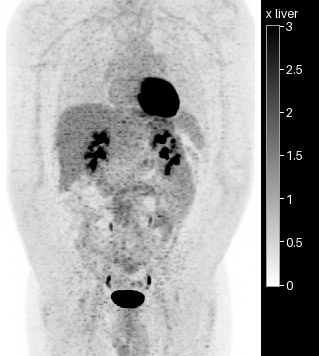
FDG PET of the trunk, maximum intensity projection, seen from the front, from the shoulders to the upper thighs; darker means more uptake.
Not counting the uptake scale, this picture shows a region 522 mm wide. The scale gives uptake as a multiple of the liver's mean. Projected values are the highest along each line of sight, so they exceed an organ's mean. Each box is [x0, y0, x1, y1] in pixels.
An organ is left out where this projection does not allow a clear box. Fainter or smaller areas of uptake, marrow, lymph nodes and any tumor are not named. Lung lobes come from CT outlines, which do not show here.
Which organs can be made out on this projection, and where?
| Structure | Location | Uptake |
|---|---|---|
| heart | [106, 62, 180, 119] | peak over 3 x liver, where the scale ends |
| liver | [54, 100, 159, 199] | projected value about 1.3 x the liver's mean |
| spleen | [159, 101, 204, 150] | projected value about 1.0 x the liver's mean |
| right kidney | [77, 116, 113, 181] | peak over 3 x liver, where the scale ends |
| left kidney | [146, 118, 186, 184] | peak over 3 x liver, where the scale ends |
| urinary bladder | [109, 285, 145, 309] | peak over 3 x liver, where the scale ends |
Further areas of uptake project over the abdomen or pelvis at [105, 275, 110, 287], [146, 275, 151, 285] and [105, 150, 108, 155]; brightest of these: peak over 3 x liver, where the scale ends.